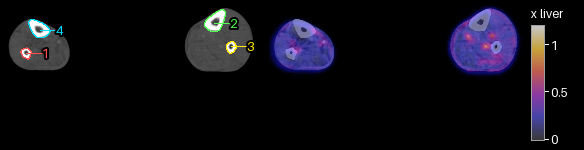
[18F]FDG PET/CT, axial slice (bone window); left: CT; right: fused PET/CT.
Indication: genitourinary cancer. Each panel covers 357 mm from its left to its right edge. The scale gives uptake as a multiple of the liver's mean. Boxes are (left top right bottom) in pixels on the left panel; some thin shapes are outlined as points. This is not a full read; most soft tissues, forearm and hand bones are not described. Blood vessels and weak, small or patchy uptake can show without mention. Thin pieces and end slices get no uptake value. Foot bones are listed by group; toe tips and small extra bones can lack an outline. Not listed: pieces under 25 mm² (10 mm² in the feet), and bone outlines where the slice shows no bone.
Lower legs.
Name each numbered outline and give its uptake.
1: right fibula
2: left tibia, mean uptake 0.1 times the liver's
3: left fibula
4: right tibia, mean uptake 0.2 times the liver's